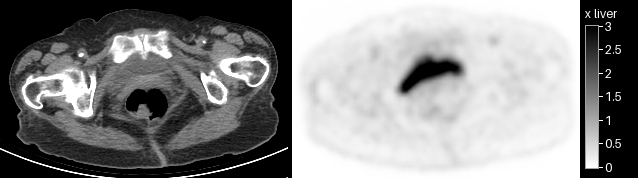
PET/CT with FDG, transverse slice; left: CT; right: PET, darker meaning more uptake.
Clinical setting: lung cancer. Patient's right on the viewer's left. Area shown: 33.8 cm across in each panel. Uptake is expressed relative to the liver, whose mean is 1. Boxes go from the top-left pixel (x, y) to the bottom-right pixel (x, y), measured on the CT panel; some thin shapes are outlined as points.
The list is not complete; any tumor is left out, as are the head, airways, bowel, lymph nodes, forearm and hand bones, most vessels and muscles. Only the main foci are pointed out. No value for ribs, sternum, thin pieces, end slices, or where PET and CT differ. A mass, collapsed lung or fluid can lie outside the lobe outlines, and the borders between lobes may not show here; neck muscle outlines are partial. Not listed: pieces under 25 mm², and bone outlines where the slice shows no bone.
Pelvic level.
The bladder is at (106, 54) to (169, 87), peak above the display maximum of 3 x liver. The left femoral artery is at (200, 37) to (205, 42). Right femoral artery: (78, 48) to (84, 56). Left gluteus maximus, (171, 95) to (253, 148), about 0.2 x liver. Right gluteus maximus, (40, 113) to (137, 150), about 0.3 x liver. Left iliopsoas muscle: (213, 40) to (237, 52). The right iliopsoas muscle is at (51, 55) to (72, 67). Left ischium, (201, 73) to (226, 104), about 0.4 x liver. Left pubis: (143, 31) to (170, 58). Right acetabulum and ischium, (67, 72) to (95, 117), about 0.5 x liver. The right pubis is at (110, 36) to (141, 62), about 0.6 x liver. The left femur is at (219, 56) to (268, 86), about 0.3 x liver. Right femur, (22, 67) to (85, 108), about 0.3 x liver.